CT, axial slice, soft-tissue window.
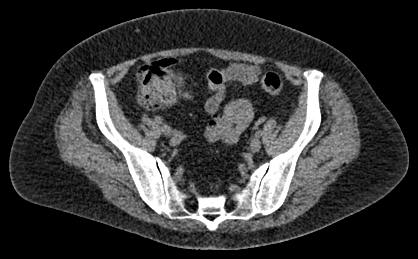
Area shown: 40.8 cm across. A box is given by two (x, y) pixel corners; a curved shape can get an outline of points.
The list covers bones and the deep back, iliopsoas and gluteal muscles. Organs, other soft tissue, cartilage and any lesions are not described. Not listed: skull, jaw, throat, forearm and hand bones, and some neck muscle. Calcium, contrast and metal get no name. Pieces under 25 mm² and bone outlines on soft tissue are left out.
Pelvis.
Left ilium at outline (311, 70) (322, 73) (317, 86) (319, 125) (297, 156) (282, 204) (273, 212) (257, 212) (255, 202) (261, 180) (267, 172) (267, 163) (285, 153) (297, 141) (311, 113) (311, 93) (306, 78) (306, 71). Right ilium: outline (97, 73) (103, 76) (112, 125) (127, 142) (156, 160) (163, 188) (163, 209) (160, 212) (144, 201) (126, 157) (101, 132) (95, 90) (89, 78) (90, 74). The sacrum is at outline (160, 163) (168, 171) (177, 192) (183, 196) (180, 201) (189, 213) (197, 212) (200, 197) (223, 197) (223, 210) (226, 213) (236, 210) (240, 202) (237, 194) (246, 189) (252, 174) (262, 166) (265, 172) (254, 194) (256, 212) (246, 219) (223, 219) (213, 230) (200, 219) (170, 218) (164, 210) (166, 191). Left deep back muscles at (224, 222)-(240, 230). Right deep back muscles at (183, 219)-(203, 229). Left gluteus maximus at outline (327, 174) (334, 174) (334, 181) (308, 209) (289, 221) (264, 224) (276, 219) (300, 191). Right gluteus maximus at outline (89, 176) (99, 176) (120, 186) (138, 202) (162, 214) (171, 226) (158, 226) (127, 212) (106, 198). The left gluteus medius is at outline (335, 91) (345, 97) (353, 113) (356, 150) (350, 158) (318, 170) (292, 189) (292, 180) (301, 160) (331, 132) (332, 94). Right gluteus medius at outline (70, 102) (77, 103) (80, 129) (86, 138) (125, 166) (131, 185) (96, 170) (80, 169) (63, 158) (58, 147) (58, 119). Left gluteus minimus: (311, 83)-(331, 145). Right gluteus minimus at outline (86, 90) (91, 93) (92, 115) (97, 127) (119, 155) (110, 152) (84, 127) (81, 94). Left iliopsoas at (258, 83)-(310, 155). Right iliopsoas at (107, 96)-(160, 149).